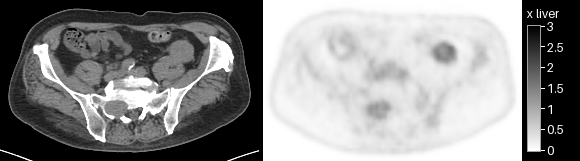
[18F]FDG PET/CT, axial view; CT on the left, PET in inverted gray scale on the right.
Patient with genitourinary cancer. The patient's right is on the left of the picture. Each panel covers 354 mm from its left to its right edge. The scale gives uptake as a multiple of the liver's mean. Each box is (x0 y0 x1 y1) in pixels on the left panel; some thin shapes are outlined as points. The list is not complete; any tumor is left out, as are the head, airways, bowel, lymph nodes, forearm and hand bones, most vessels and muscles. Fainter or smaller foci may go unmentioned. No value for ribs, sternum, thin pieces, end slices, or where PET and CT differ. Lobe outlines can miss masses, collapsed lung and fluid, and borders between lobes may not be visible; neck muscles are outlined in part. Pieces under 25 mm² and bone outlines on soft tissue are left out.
The slice passes through the pelvis.
Left common iliac artery at (145 66 151 72). Right common iliac artery: (121 59 134 69). Left iliac vein: (127 67 145 76). Right iliac vein: (104 71 116 81). The left deep back muscles are at (139 118 162 139), mean uptake 0.4 times the liver's. Right deep back muscles, (108 122 132 143), mean uptake 0.4 times the liver's. Right gluteus maximus, (46 113 86 137), mean uptake 0.1 times the liver's. Left gluteus medius, (180 70 226 116), mean uptake 0.2 times the liver's. Right gluteus medius outline 32,77 44,86 62,93 76,104 83,114 83,121 79,122 51,106 31,100 27,91 31,86: mean uptake 0.2 times the liver's. Right gluteus minimus: outline 34,60 37,61 42,74 55,83 57,88 46,85 36,77. Left iliopsoas (152 47 209 86): mean uptake 0.2 times the liver's. The right iliopsoas is at (50 57 101 92), mean uptake 0.3 times the liver's. The left ilium is at outline 210,36 216,37 229,47 233,55 230,69 220,68 207,72 183,94 177,112 178,122 169,134 163,117 171,99 171,89 188,86 202,74 210,59, mean uptake 0.6 times the liver's. Right ilium outline 42,44 47,45 47,56 57,77 70,89 88,94 91,105 105,125 103,142 89,132 86,116 80,103 57,82 43,74 40,58 33,51 35,45: mean uptake 0.4 times the liver's. The sacrum is at (89 84 170 127), mean uptake 0.5 times the liver's. Vertebra at (127 80 143 86).